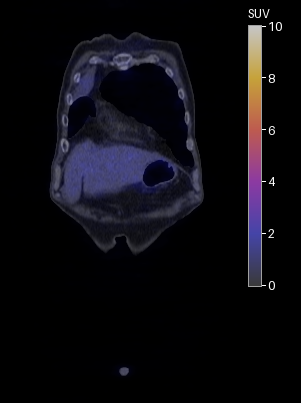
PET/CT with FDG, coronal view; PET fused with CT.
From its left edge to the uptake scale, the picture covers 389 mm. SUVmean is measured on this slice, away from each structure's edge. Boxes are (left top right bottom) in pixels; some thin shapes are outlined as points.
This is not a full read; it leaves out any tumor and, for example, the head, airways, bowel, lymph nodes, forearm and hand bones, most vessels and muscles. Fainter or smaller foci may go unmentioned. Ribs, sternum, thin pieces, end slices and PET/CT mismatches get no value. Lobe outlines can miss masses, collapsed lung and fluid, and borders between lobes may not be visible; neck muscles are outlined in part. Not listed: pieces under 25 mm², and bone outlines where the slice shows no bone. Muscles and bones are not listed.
The plane lies in the front part of the trunk.
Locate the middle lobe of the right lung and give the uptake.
At (69 99 94 134); mean SUV 0.2, well below the liver.
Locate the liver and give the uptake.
At (62 141 160 200); mean SUV 1.1.
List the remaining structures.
Right ventricle: (115 122 133 130)
Stomach with its contents: (141 157 176 186); mean SUV 0.5, below the liver
Upper lobe of the left lung: (101 66 192 164); mean SUV 0.1, well below the liver